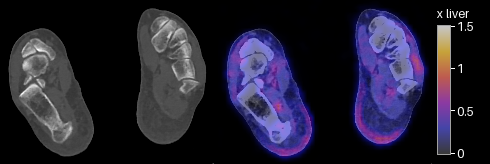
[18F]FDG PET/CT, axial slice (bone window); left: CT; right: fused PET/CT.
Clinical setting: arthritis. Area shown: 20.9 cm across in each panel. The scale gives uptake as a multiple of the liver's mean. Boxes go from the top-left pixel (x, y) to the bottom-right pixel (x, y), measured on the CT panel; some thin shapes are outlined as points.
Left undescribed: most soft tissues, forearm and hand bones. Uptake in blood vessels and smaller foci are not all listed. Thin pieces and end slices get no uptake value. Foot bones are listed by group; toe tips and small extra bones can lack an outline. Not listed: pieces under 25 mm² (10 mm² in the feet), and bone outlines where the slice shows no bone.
The slice passes through the ankles or feet.
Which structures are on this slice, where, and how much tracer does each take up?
| Structure | Location | Uptake |
|---|---|---|
| left metatarsal bones | (152, 17) to (165, 31) | - |
| left tarsal bones | (152, 18) to (197, 93) | mean uptake 0.2 times the liver's |
| right tarsal bones | (20, 37) to (73, 142) | mean uptake 0.2 times the liver's |